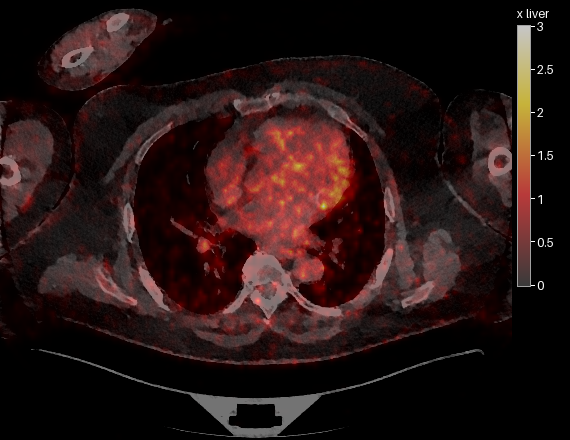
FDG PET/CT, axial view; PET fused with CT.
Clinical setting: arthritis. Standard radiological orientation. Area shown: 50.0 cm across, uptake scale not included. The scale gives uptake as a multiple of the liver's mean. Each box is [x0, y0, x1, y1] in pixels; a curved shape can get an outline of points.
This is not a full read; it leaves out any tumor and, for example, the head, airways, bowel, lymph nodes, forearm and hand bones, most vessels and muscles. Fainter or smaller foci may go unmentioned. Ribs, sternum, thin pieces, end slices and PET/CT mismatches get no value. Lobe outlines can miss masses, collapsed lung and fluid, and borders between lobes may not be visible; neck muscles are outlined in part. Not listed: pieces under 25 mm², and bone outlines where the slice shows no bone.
Chest.
| Structure | Location | Uptake |
|---|---|---|
| left lower lobe | [299, 233, 377, 306] | mean uptake 0.3 times the liver's |
| right lower lobe | [161, 231, 255, 313] | mean uptake 0.3 times the liver's |
| right middle lobe | [133, 118, 232, 256] | mean uptake 0.2 times the liver's |
| left upper lobe | [312, 132, 384, 260] | mean uptake 0.2 times the liver's |
| right upper lobe | [140, 238, 186, 286] | mean uptake 0.2 times the liver's |
| myocardium | outline 320,122 334,123 344,132 350,149 350,176 347,187 336,202 315,210 314,206 334,190 340,178 340,145 334,134 328,130 317,131 305,142 290,167 274,166 300,132 | mean uptake 1.1 times the liver's |
| left atrium | [238, 189, 313, 236] | mean uptake 0.8 times the liver's |
| right atrium | [206, 146, 247, 205] | mean uptake 0.7 times the liver's |
| left ventricle | [272, 131, 340, 205] | mean uptake 1.0 times the liver's |
| right ventricle | [241, 117, 311, 165] | mean uptake 0.8 times the liver's |
| aorta | [293, 256, 324, 283] and [247, 171, 261, 189] | mean uptake 0.8 times the liver's |
| left deep back muscles | [274, 309, 314, 330] | mean uptake 0.3 times the liver's |
| right deep back muscles | [226, 308, 262, 332] | mean uptake 0.4 times the liver's |
| left humerus | [488, 145, 511, 175] | mean uptake 0.4 times the liver's |
| right humerus | [0, 156, 19, 186] | mean uptake 0.3 times the liver's |
| left scapula | [404, 282, 433, 306] | - |
| right scapula | outline 98,270 111,279 123,293 132,297 135,303 127,303 101,289 96,280 | mean uptake 0.5 times the liver's |
| sternum | [236, 96, 271, 112] | - |
| vertebrae (parts of two levels) | [252, 254, 260, 266] and outline 278,277 280,277 281,286 286,294 283,299 278,299 272,304 265,304 252,298 253,291 258,289 258,285 264,284 258,288 258,293 264,299 271,300 278,290 274,284 269,282 275,281 and [253, 299, 275, 318] | - |
| right ribs | [137, 128, 166, 159] and [123, 202, 133, 238] and outline 138,266 146,271 153,280 159,289 160,302 166,308 155,301 143,284 and [219, 282, 250, 315] | - |
| left ribs | [341, 114, 364, 136] and [385, 186, 394, 221] and [377, 246, 393, 284] and outline 290,283 310,303 323,308 344,308 347,312 332,316 310,311 289,293 287,285 | - |